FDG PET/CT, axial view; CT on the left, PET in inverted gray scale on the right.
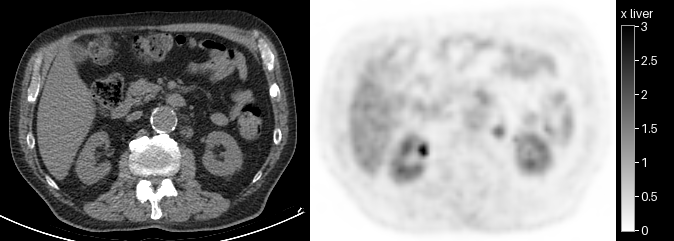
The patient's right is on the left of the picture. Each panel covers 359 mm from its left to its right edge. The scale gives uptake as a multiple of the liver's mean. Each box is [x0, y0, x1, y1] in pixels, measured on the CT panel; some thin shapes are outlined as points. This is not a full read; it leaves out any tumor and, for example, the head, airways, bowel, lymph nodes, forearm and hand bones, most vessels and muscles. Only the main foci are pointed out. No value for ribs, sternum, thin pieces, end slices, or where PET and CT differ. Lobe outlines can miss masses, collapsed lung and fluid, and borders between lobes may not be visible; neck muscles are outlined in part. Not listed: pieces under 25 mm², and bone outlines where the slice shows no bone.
The slice passes through the abdomen.
Gallbladder at [68, 43, 83, 62]. The left kidney is at [202, 131, 242, 175], mean uptake 1.3 times the liver's. The right kidney is at [76, 131, 110, 184], mean uptake 1.4 times the liver's. Liver, [36, 48, 94, 179], mean uptake on this slice 1.0 times the whole liver's mean. Pancreas [129, 79, 160, 105]: mean uptake 0.6 times the liver's. The aorta is at [150, 106, 176, 131], mean uptake 0.8 times the liver's. Inferior vena cava at [127, 111, 140, 120]. Left deep back muscles [163, 189, 224, 220]: mean uptake 0.3 times the liver's. The right deep back muscles are at [88, 192, 149, 220], mean uptake 0.4 times the liver's. Left psoas, [181, 149, 193, 180], mean uptake 0.3 times the liver's. The right psoas is at [119, 155, 129, 181]. Vertebrae (parts of two levels): [130, 137, 180, 174] and [163, 179, 176, 195] and [137, 181, 149, 199] and [143, 186, 168, 218]. The right ribs are at [27, 135, 33, 147] and [46, 177, 56, 187]. Left ribs at [270, 87, 279, 97] and [274, 129, 281, 143] and [253, 172, 261, 181].
On PET there is increased uptake at [109, 145, 116, 155], in or next to the right kidney (peak above 3 times the liver's mean, the top of the scale).